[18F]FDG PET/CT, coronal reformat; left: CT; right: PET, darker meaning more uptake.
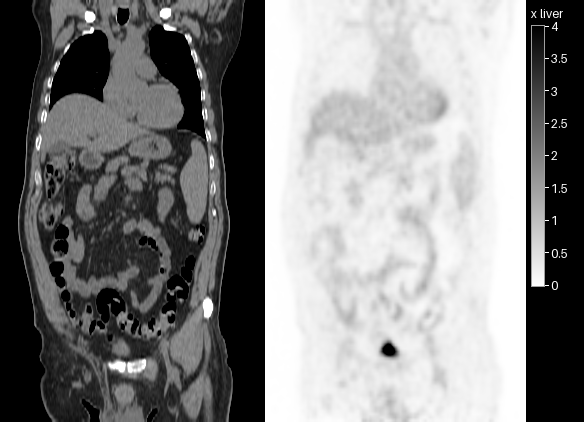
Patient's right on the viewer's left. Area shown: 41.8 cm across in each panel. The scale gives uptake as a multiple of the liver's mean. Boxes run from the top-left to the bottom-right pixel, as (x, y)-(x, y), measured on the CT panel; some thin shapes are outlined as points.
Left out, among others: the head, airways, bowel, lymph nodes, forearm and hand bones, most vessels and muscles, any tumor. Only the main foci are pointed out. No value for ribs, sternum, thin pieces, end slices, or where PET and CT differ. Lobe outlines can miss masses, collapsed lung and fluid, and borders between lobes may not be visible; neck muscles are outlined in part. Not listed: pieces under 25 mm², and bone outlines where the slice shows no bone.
The plane lies in the middle of the trunk.
Urinary bladder: (116, 347)-(128, 355). The gallbladder is at (48, 141)-(69, 152), mean uptake 0.5 times the liver's. The liver is at (41, 94)-(149, 162), here 0.9 times the whole liver's mean. Left lower lobe: (178, 125)-(204, 137). The right middle lobe is at (50, 75)-(106, 105), mean uptake 0.3 times the liver's. Left upper lobe, (150, 25)-(202, 124), mean uptake 0.2 times the liver's. Right upper lobe (55, 31)-(109, 77): mean uptake 0.2 times the liver's. The pancreas is at (105, 156)-(128, 174) and (135, 159)-(147, 180) and (154, 172)-(173, 183), mean uptake 0.7 times the liver's. The spleen is at (180, 141)-(207, 221), mean uptake 0.7 times the liver's. Stomach (129, 134)-(171, 158) and (80, 150)-(101, 168): mean uptake 0.7 times the liver's. The right thyroid lobe is at (112, 6)-(117, 15). Myocardium outline (149, 84) (172, 84) (172, 87) (179, 94) (183, 103) (183, 115) (180, 121) (177, 121) (172, 127) (145, 127) (144, 124) (140, 124) (137, 121) (136, 103) (140, 106) (146, 121) (156, 122) (157, 125) (161, 125) (162, 122) (171, 122) (177, 112) (173, 94) (169, 90) (148, 90): mean uptake 0.8 times the liver's. Right atrium, (102, 78)-(134, 115), mean uptake 0.8 times the liver's. The left ventricle is at (136, 88)-(176, 124), mean uptake 0.9 times the liver's. The aorta is at (113, 38)-(144, 93), mean uptake 0.7 times the liver's. Left external iliac or femoral artery: (162, 338)-(169, 346). The left femoral artery is at (173, 366)-(178, 377). The left external iliac or femoral vein is at (161, 347)-(173, 377). Portal and splenic vein: (121, 166)-(136, 174) and (91, 134)-(94, 137). Pulmonary artery (135, 59)-(154, 77): mean uptake 0.8 times the liver's. Left iliopsoas, (170, 309)-(202, 374), mean uptake 0.2 times the liver's. The left pubic bone near the pubic tubercle is at (127, 359)-(145, 371), mean uptake 0.7 times the liver's. Left ilium: (203, 297)-(212, 318). The right pubic bone near the pubic tubercle is at (109, 359)-(124, 371). Left clavicle at (161, 9)-(169, 18). The right clavicle is at (85, 13)-(94, 21). The right ribs are at (83, 28)-(93, 37) and (64, 44)-(68, 52) and (54, 63)-(58, 71) and (48, 78)-(52, 87) and (45, 94)-(49, 102) and (41, 109)-(45, 121) and (36, 134)-(40, 149) and (35, 172)-(39, 180). Left ribs: (164, 25)-(174, 30) and (186, 34)-(191, 43) and (192, 50)-(196, 62) and (197, 69)-(201, 80) and (201, 91)-(204, 99) and (203, 109)-(206, 121) and (205, 131)-(210, 140) and (210, 156)-(213, 168) and (211, 181)-(215, 193).